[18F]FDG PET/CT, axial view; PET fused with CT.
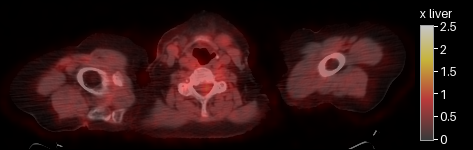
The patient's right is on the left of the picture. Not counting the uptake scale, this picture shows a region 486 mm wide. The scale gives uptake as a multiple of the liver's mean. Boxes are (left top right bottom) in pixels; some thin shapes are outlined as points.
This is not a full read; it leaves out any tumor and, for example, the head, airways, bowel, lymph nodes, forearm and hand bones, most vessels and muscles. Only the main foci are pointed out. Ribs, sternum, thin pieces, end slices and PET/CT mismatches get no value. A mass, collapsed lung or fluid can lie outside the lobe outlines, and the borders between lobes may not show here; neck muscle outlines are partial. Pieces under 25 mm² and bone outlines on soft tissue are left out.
The slice passes through the middle of the neck.
The left deep back muscles (part) are at (210 100 225 114). Right deep back muscles (part) (177 100 195 115): mean uptake 0.5 times the liver's. Right clavicle at (111 113 117 119). The left humerus is at (319 52 346 76), mean uptake 0.4 times the liver's. The right humerus is at (76 67 109 94) and (112 76 120 84), mean uptake 0.3 times the liver's. Right scapula: (91 105 110 119). Cervical vertebrae (parts of two levels) at (192 68 212 81) and outline 191,75 201,81 192,85 201,96 207,95 212,89 214,84 207,81 212,78 226,85 222,91 207,99 204,116 201,114 202,103 193,95 180,93 178,89 179,84 190,81.